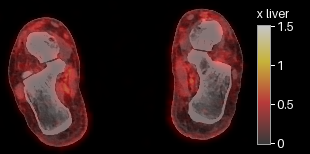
FDG PET/CT, transverse slice; PET fused with CT.
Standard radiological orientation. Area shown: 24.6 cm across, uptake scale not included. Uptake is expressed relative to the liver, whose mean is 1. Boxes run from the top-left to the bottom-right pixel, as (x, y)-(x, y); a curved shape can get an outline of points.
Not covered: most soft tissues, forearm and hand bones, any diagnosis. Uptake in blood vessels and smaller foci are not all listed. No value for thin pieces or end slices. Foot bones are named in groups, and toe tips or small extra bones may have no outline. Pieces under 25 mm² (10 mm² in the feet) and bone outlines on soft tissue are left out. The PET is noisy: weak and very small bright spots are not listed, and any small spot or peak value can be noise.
The slice passes through the ankles or feet.
On this slice:
Left tarsal bones: (188, 19)-(231, 123); mean uptake 0.1 times the liver's
Right tarsal bones: (24, 32)-(72, 133); mean uptake 0.1 times the liver's